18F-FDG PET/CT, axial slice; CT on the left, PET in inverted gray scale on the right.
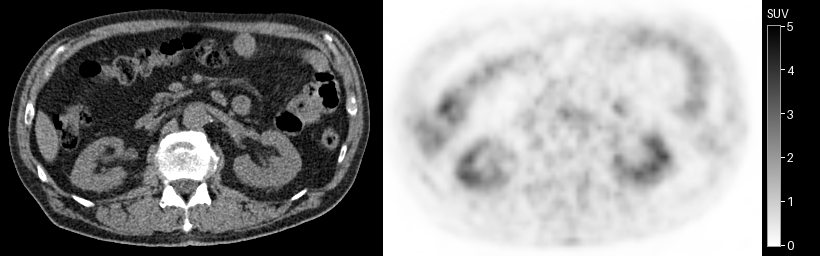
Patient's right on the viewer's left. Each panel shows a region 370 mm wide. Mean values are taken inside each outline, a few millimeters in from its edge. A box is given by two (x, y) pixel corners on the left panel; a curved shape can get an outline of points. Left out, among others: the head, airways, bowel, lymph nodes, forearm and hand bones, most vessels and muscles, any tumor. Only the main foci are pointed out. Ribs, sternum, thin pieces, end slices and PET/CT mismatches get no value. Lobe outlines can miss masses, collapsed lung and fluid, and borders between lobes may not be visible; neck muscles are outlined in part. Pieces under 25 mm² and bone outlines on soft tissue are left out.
The slice passes through the abdomen.
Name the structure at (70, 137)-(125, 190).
Right kidney, mean SUV 2.4.
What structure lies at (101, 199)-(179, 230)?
Right paraspinal muscles, mean SUV 0.6.
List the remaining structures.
Right ribs: (24, 102)-(33, 122) and (38, 165)-(45, 179) and (72, 196)-(91, 205)
Vertebrae (parts of two levels): (157, 131)-(217, 207) and (197, 183)-(210, 204) and (169, 194)-(185, 207) and (191, 194)-(202, 204) and (184, 219)-(190, 228)
Aorta: (183, 105)-(208, 127); mean SUV 1.6
Left ribs: (338, 145)-(345, 161) and (292, 189)-(305, 199)
Right psoas muscle: (144, 159)-(156, 184)
Left kidney: (234, 131)-(300, 187); mean SUV 1.9
IVC: (146, 117)-(159, 127)
Pancreas: (154, 92)-(174, 107)
Left paraspinal muscles: (195, 197)-(265, 230); mean SUV 0.6
Liver: (35, 111)-(57, 161); mean SUV 1.9